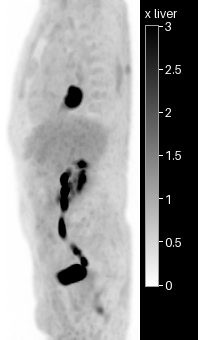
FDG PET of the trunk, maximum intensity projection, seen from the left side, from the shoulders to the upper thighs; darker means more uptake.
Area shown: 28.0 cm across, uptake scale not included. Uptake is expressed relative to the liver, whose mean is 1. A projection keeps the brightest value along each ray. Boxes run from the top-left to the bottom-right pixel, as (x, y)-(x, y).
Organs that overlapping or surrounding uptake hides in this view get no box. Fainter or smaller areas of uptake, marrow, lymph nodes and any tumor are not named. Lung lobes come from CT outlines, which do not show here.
The heart is at (24, 74)-(83, 128), peak uptake 1.1 times the liver's mean. Liver (22, 112)-(109, 183): projected value about 1.1 x the liver's mean. The urinary bladder is at (54, 264)-(92, 288), peak above 3 times the liver's mean, the top of the scale. The kidney region is at (49, 154)-(97, 215), peak above 3 times the liver's mean, the top of the scale.
Focal uptake at the level of the chest, at (60, 85)-(83, 110): peak above 3 times the liver's mean, the top of the scale.
Further areas of uptake project over the abdomen or pelvis at (70, 244)-(87, 267) and (57, 217)-(66, 238); highest among them: peak above 3 times the liver's mean, the top of the scale.